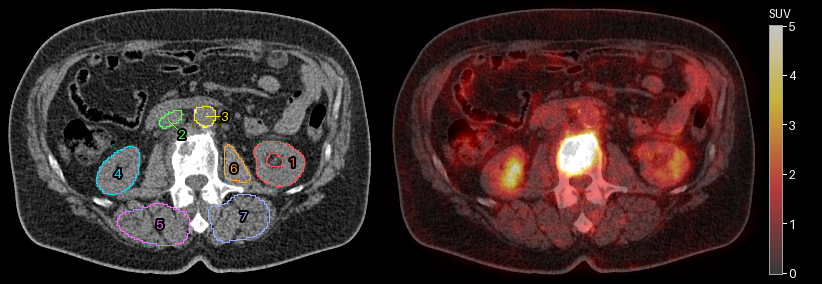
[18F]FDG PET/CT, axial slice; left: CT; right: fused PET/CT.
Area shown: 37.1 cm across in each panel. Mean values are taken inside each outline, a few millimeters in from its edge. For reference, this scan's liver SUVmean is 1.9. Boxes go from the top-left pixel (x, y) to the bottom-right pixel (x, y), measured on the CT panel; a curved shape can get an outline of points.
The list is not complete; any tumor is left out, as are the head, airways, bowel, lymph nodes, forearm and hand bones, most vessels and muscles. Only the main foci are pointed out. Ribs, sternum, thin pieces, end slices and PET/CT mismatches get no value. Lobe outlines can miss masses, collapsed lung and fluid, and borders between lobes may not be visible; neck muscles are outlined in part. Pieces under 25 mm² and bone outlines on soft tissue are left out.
The slice passes through the abdomen.
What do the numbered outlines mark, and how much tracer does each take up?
1: left kidney, mean SUV 2.0, similar to the liver
2: IVC, mean SUV 1.1, below the liver
3: aorta, mean SUV 1.7, similar to the liver
4: right kidney, mean SUV 2.2, above the liver
5: right paraspinal muscles, mean SUV 0.7
6: left psoas muscle, mean SUV 0.9
7: left paraspinal muscles, mean SUV 0.7
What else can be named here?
Liver: (59, 144) to (67, 159)
Right psoas muscle: (144, 147) to (167, 189); mean SUV 0.9
Vertebrae (parts of two levels): (168, 133) to (242, 207) and (203, 191) to (211, 202) and (181, 194) to (191, 204) and (191, 214) to (207, 231); mean SUV 1.5 outside the focus
Right ribs: (50, 155) to (62, 177) and (93, 198) to (110, 205)
Left rib: (288, 186) to (303, 193)
Increased uptake in or close to the right kidney lies at (123, 163) to (134, 183); peak above the display maximum of SUV 5.
Focal uptake in the spine, at (175, 133) to (212, 173): peak above the display maximum of SUV 5.